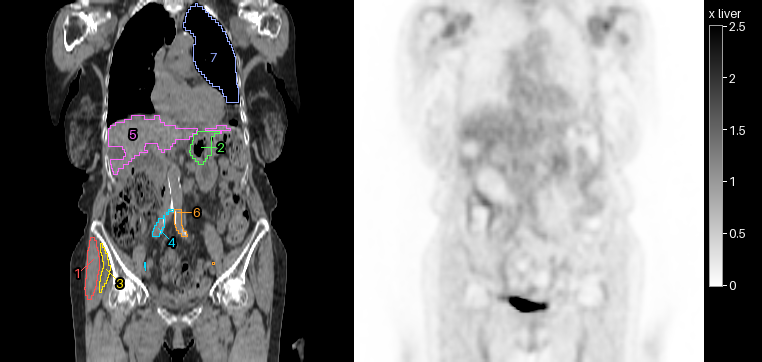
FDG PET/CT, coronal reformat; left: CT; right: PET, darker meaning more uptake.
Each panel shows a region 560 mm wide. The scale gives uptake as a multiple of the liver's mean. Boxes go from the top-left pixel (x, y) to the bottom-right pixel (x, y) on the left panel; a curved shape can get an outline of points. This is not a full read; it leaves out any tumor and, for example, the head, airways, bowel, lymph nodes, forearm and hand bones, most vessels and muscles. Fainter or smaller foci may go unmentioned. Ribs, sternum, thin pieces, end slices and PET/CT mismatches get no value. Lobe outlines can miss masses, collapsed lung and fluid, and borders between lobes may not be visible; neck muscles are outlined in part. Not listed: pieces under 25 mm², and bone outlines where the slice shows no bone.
The plane lies in the middle of the trunk.
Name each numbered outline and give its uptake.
1: right gluteus medius, mean uptake 0.4 times the liver's
2: stomach, mean uptake 0.7 times the liver's
3: right gluteus minimus, mean uptake 0.4 times the liver's
4: right iliac or femoral artery
5: liver, mean uptake on this slice 1.0 times the whole liver's mean
6: left iliac artery
7: left upper lobe, mean uptake 0.2 times the liver's
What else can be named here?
Urinary bladder: (157, 296) to (193, 308); peak over 2.5 x liver, where the scale ends
Left lower lobe: (230, 122) to (236, 124)
Right lower lobe: outline (125, 103) (140, 103) (141, 106) (152, 106) (153, 111) (150, 111) (149, 114) (148, 111) (133, 111) (132, 114) (124, 114) (123, 118) (116, 118) (115, 121) (111, 121) (108, 124) (116, 109) (119, 106) (124, 106)
Right middle lobe: (108, 72) to (154, 121); mean uptake 0.3 times the liver's
Right upper lobe: (110, 3) to (167, 77); mean uptake 0.2 times the liver's
Pancreas: (148, 159) to (168, 177) and (187, 162) to (195, 171); mean uptake 0.7 times the liver's
Myocardium: outline (196, 84) (208, 84) (209, 87) (215, 87) (216, 90) (219, 90) (220, 96) (224, 100) (225, 111) (222, 121) (219, 121) (218, 124) (201, 124) (200, 121) (193, 121) (185, 111) (182, 103) (186, 103) (196, 115) (199, 115) (200, 119) (205, 119) (206, 122) (213, 122) (219, 114) (220, 103) (215, 94) (211, 93) (210, 89) (191, 89)
Right atrium: (149, 81) to (178, 114); mean uptake 0.8 times the liver's
Left ventricle: (182, 90) to (219, 121); mean uptake 0.7 times the liver's
Right ventricle: (176, 103) to (192, 121)
Aorta: (167, 165) to (181, 208) and (167, 34) to (192, 58) and (163, 72) to (181, 93); mean uptake 0.8 times the liver's
Left iliac vein: (209, 265) to (214, 274)
Right iliac vein: (142, 268) to (145, 274)
Right common iliac vein: (160, 212) to (162, 217)
Inferior vena cava: (160, 115) to (171, 124) and (165, 200) to (169, 208)
Portal and splenic vein: (149, 144) to (164, 158)
Pulmonary artery: (169, 56) to (191, 74); mean uptake 0.7 times the liver's
Left gluteus medius: (258, 234) to (271, 295); mean uptake 0.3 times the liver's
Left gluteus minimus: (247, 250) to (259, 295); mean uptake 0.3 times the liver's
Left iliopsoas: outline (206, 228) (212, 228) (218, 237) (223, 256) (227, 256) (231, 250) (236, 250) (237, 247) (242, 247) (247, 237) (249, 237) (241, 255) (238, 256) (233, 264) (229, 265) (224, 274) (216, 274) (215, 262) (212, 261) (206, 246) and (234, 312) to (245, 327); mean uptake 0.3 times the liver's
Right iliopsoas: (112, 243) to (144, 277) and (112, 312) to (123, 327); mean uptake 0.4 times the liver's
Left ilium and acetabulum: outline (260, 218) (265, 218) (268, 230) (257, 240) (250, 253) (249, 261) (244, 271) (244, 283) (228, 286) (225, 292) (223, 289) (220, 293) (221, 299) (219, 302) (212, 302) (209, 290) (212, 289) (218, 278) (225, 275) (231, 265) (242, 255) (255, 233) (256, 225); mean uptake 0.3 times the liver's
Left pubic bone: (182, 309) to (200, 324)
Right ilium and acetabulum: outline (92, 222) (101, 222) (110, 246) (115, 250) (124, 267) (130, 271) (131, 275) (138, 278) (147, 290) (147, 302) (139, 305) (135, 292) (130, 292) (129, 289) (124, 289) (123, 286) (116, 286) (113, 283) (113, 271) (108, 253) (99, 237) (92, 233); mean uptake 0.4 times the liver's
Right pubic bone: (157, 309) to (175, 324)
Left clavicle: (254, 3) to (260, 5) and (240, 3) to (245, 5)
Left femur: (223, 284) to (246, 308); mean uptake 0.1 times the liver's
Right femur: (108, 284) to (134, 308); mean uptake 0.2 times the liver's
Left humerus: (253, 12) to (280, 36); mean uptake 0.4 times the liver's
Right humerus: (64, 12) to (91, 52); mean uptake 0.3 times the liver's
Left scapula: (239, 9) to (257, 24) and (263, 3) to (274, 11); mean uptake 0.8 times the liver's
Right scapula: (88, 12) to (109, 30) and (73, 0) to (88, 11); mean uptake 0.7 times the liver's
Vertebrae (parts of two levels): (165, 0) to (182, 8) and (171, 9) to (175, 11)
Right ribs: outline (141, 0) (153, 0) (153, 2) (146, 2) (145, 5) (143, 5) (142, 8) (139, 9) (139, 11) (135, 11) (134, 15) (132, 15) (133, 9) (135, 8) (135, 6) (138, 5) (138, 3) (141, 2) and (109, 53) to (112, 61) and (105, 75) to (108, 86) and (105, 97) to (107, 105) and (103, 112) to (106, 121) and (103, 128) to (106, 143) and (105, 156) to (111, 177)
Left ribs: (205, 6) to (216, 18) and (237, 78) to (240, 86) and (240, 97) to (243, 105) and (241, 112) to (245, 121) and (245, 131) to (248, 143) and (242, 165) to (247, 180)